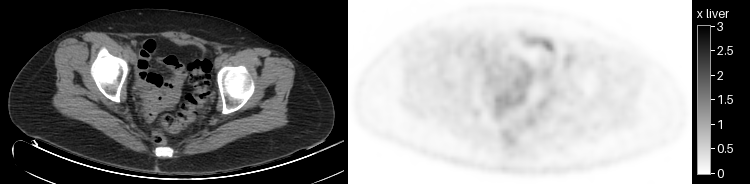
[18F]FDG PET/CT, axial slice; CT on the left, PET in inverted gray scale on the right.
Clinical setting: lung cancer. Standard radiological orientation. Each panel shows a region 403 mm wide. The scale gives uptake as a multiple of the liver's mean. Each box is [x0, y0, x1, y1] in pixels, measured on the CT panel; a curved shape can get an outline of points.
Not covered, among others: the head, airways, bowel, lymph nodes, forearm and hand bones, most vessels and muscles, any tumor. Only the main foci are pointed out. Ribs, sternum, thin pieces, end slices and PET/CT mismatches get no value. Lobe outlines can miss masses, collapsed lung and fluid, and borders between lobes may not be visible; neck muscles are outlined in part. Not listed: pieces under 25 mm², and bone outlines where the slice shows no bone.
The slice passes through the pelvis.
Outlined structures:
Left external iliac or femoral artery: [221, 53, 228, 58]
Right external iliac or femoral artery: [126, 46, 131, 52]
Left external iliac or femoral vein: [214, 57, 222, 67]
Right external iliac or femoral vein: [129, 52, 136, 63]
Left gluteus maximus: outline 281,105 285,108 286,118 278,126 250,132 213,150 199,153 188,151 191,143 228,123; mean uptake 0.3 times the liver's
Right gluteus maximus: outline 59,88 117,120 140,140 142,149 132,149 89,123 62,112 55,103; mean uptake 0.3 times the liver's
Left gluteus medius: [261, 68, 290, 109]; mean uptake 0.2 times the liver's
Right gluteus medius: [55, 47, 81, 94]; mean uptake 0.3 times the liver's
Left gluteus minimus: [250, 65, 273, 104]
Right gluteus minimus: [76, 50, 97, 91]; mean uptake 0.3 times the liver's
Left iliopsoas: [224, 50, 257, 66]; mean uptake 0.3 times the liver's
Right iliopsoas: [91, 34, 127, 59]; mean uptake 0.4 times the liver's
Left ilium and acetabulum: [218, 67, 253, 113]; mean uptake 0.3 times the liver's
Right ilium and acetabulum: [91, 49, 127, 101]; mean uptake 0.3 times the liver's
Coccyx or lowest sacrum: [155, 147, 172, 156]
Left femur: [229, 74, 245, 92]